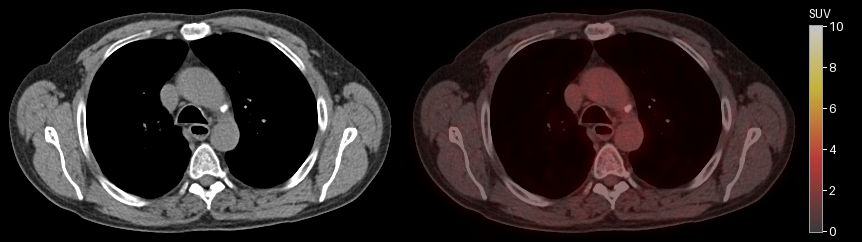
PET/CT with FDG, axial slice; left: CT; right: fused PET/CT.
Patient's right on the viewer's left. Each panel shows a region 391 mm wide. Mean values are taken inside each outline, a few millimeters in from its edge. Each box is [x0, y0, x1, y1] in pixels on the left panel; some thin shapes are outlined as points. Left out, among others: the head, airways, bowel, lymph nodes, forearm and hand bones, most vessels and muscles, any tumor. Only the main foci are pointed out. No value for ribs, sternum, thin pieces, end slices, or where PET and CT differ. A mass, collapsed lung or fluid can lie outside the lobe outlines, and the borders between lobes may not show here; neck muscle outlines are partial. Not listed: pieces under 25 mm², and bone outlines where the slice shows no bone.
Chest.
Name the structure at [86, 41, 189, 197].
Upper lobe of the right lung, mean SUV 0.4.
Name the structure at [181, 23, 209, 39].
Sternum.
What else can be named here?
Left ribs: [270, 38, 304, 71] and [317, 98, 326, 131] and outline 314,152 316,152 315,159 302,179 289,188 283,188 287,186 290,178 and [223, 172, 233, 187]
Lower lobe of the right lung: [170, 172, 182, 188]
Right paraspinal muscles: [170, 195, 204, 216]; mean SUV 0.9
Vertebra: [190, 144, 221, 177] and [190, 183, 224, 205]; mean SUV 1.5
Right scapula: outline 46,127 53,128 57,134 66,171 79,188 81,198 63,171 58,149 45,138
Left scapula: outline 347,128 354,128 356,135 342,150 335,175 320,200 322,188 335,168 342,135
Lower lobe of the left lung: [226, 149, 298, 186]; mean SUV 0.5
Left paraspinal muscles: [214, 194, 247, 213]; mean SUV 0.9
Right ribs: [105, 35, 138, 59] and [77, 103, 87, 157] and outline 102,180 122,190 125,194 144,201 144,205 131,205 122,202 109,193 103,186 and [180, 182, 187, 192]
Upper lobe of the left lung: [191, 33, 316, 166]; mean SUV 0.4
Aorta: [177, 67, 225, 109] and [211, 115, 239, 151]; mean SUV 1.6